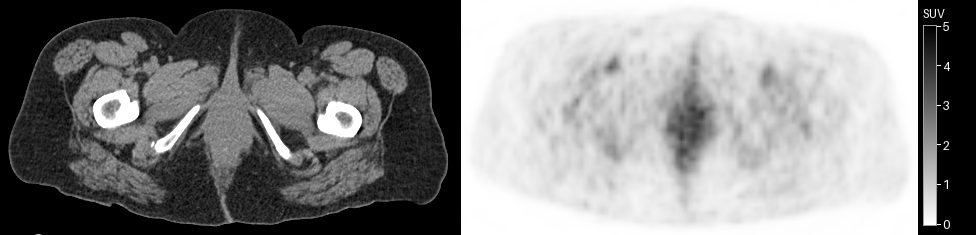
PET/CT with FDG, axial view; left: CT; right: PET, darker meaning more uptake.
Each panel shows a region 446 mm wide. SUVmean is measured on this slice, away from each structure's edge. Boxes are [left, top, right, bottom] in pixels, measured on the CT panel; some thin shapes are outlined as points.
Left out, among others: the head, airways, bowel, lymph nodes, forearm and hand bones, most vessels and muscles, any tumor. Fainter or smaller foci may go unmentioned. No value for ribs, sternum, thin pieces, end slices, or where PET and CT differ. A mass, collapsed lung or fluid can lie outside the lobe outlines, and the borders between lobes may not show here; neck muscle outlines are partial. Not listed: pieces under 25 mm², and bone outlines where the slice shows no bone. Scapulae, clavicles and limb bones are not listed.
The slice passes through the pelvis.
Structures:
Left gluteus maximus: [287, 151, 377, 203]; mean SUV 0.7
Right gluteus maximus: [73, 142, 160, 200]; mean SUV 0.7
Right iliopsoas muscle: [125, 82, 132, 90]
Left pelvic bone: outline 258,110 266,116 281,143 288,148 291,157 284,158 278,152 256,112
Right pelvic bone: outline 196,105 197,112 172,146 163,152 156,152 152,146 153,142 155,144 171,133 185,114; mean SUV 1.3